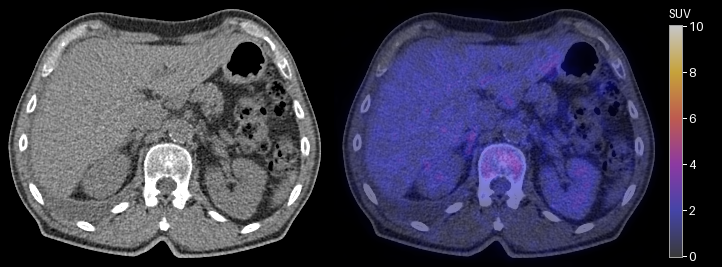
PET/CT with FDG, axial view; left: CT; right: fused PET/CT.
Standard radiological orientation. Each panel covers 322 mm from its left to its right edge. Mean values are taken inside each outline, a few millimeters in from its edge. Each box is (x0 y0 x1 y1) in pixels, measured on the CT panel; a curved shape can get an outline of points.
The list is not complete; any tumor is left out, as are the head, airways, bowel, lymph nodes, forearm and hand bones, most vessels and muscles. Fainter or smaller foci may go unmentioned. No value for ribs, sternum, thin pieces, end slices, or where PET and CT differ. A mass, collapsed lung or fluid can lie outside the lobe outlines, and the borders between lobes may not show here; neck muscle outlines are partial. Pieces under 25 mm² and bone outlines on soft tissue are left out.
Abdomen.
Left adrenal gland: (207 138 215 141). Right adrenal gland at (124 132 144 151). Left kidney (207 158 266 217): SUVmean about 2.1. Right kidney, (82 152 130 197), SUVmean about 1.8. The liver is at (32 37 242 196), SUVmean about 1.7. Pancreas, (190 82 223 114), SUVmean about 1.6. Spleen: (273 173 295 204). Stomach, (222 39 266 83), SUVmean about 0.6. Aorta (168 119 193 141): SUVmean about 1.5. The inferior vena cava is at (134 112 161 131), SUVmean about 1.7. The portal and splenic vein is at (202 105 210 115) and (134 93 143 98). The left deep back muscles are at (173 205 232 244), SUVmean about 0.7. The right deep back muscles are at (101 205 158 240), SUVmean about 0.7. The right psoas is at (136 173 141 181). Vertebrae (parts of two levels) (144 142 190 208) and (161 218 167 229): SUVmean about 2.5. Right ribs: (44 67 50 74) and (27 95 35 111) and (19 135 26 149) and (30 184 43 203) and (111 203 128 212) and (77 221 93 230). Left ribs at (279 59 290 77) and (294 101 303 117) and (302 138 309 154) and (288 184 301 204) and (210 212 226 221) and (242 222 258 232).